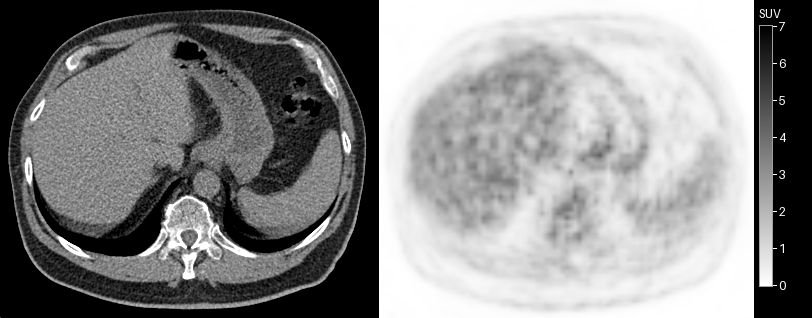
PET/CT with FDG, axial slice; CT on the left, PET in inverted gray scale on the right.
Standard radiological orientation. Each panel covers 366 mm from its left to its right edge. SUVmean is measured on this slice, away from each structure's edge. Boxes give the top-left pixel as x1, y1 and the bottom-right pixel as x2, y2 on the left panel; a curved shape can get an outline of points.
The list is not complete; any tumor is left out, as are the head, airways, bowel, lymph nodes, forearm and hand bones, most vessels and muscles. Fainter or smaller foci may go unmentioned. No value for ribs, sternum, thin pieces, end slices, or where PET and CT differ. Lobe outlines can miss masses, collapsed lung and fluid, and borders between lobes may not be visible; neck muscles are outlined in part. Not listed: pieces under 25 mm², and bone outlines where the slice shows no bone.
Level of the lung bases and upper abdomen.
Right adrenal gland at x1=150 y1=175 x2=159 y2=184. Liver x1=33 y1=34 x2=193 y2=225: SUVmean 2.5. The left lower lobe is at outline 225,215 237,234 256,241 283,240 315,227 287,247 254,250 239,244 228,233. Right lower lobe at outline 173,186 159,206 161,216 155,239 133,254 108,254 79,247 48,224 37,202 63,231 93,240 113,241 146,228 160,201. The spleen is at x1=237 y1=131 x2=341 y2=234, SUVmean 2.0, below the liver. Stomach, x1=170 y1=37 x2=273 y2=180, SUVmean 1.6; within 1 cm of its outline or inside it: peak SUV 4.4 in this picture. Aorta x1=193 y1=169 x2=219 y2=196: SUVmean 1.6, below the liver. Inferior vena cava: x1=157 y1=157 x2=172 y2=167. The left deep back muscles are at x1=196 y1=254 x2=269 y2=282, SUVmean 0.9. The right deep back muscles are at x1=113 y1=255 x2=181 y2=281, SUVmean 1.2. The vertebrae (parts of two levels) are at x1=159 y1=197 x2=221 y2=259 and x1=184 y1=254 x2=195 y2=277, SUVmean 2.5. The right ribs are at x1=31 y1=98 x2=44 y2=119 and x1=25 y1=157 x2=32 y2=182 and x1=139 y1=229 x2=167 y2=256 and x1=57 y1=235 x2=87 y2=256. Left ribs at x1=325 y1=77 x2=336 y2=94 and x1=342 y1=131 x2=349 y2=151 and x1=294 y1=217 x2=329 y2=248 and outline 215,226 228,241 258,256 244,256 219,243 212,236.